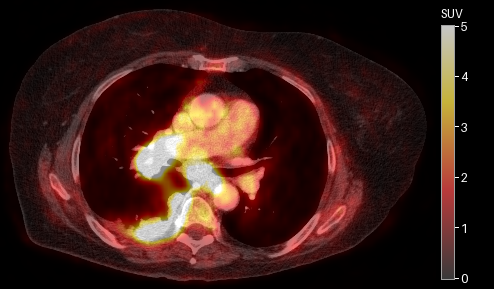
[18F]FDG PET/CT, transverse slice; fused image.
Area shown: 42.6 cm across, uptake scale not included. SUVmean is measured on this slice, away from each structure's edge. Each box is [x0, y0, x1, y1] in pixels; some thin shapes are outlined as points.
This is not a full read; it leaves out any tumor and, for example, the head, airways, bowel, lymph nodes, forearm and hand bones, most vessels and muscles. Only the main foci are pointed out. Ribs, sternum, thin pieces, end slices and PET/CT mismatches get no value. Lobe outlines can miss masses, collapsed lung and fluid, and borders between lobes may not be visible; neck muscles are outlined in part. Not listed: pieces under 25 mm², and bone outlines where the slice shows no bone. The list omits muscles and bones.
Thoracic level.
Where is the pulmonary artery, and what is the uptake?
At [167, 100, 257, 158] and [246, 177, 259, 192]; SUVmean about 2.6.
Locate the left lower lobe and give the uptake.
At [223, 183, 323, 245]; SUVmean about 0.6.
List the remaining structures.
Aorta: [189, 94, 223, 125] and [214, 183, 237, 210]; SUVmean about 2.6
Right upper lobe: [80, 65, 205, 216]; SUVmean about 0.6
Left upper lobe: [226, 69, 326, 185]; SUVmean about 0.4
Right lower lobe: [103, 168, 189, 226]; SUVmean about 1.1
An area of increased uptake lies in the chest, near the midline, next to the right lower lobe and the spine, covering [134, 161, 221, 242]; peak over SUV 5, where the scale ends. Focal uptake in the chest, right of the midline, next to the right lower lobe and the pulmonary artery, at [136, 135, 181, 178]: peak over SUV 5, where the scale ends.